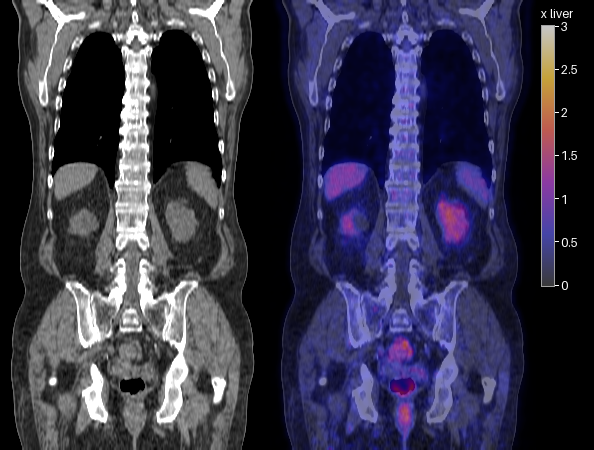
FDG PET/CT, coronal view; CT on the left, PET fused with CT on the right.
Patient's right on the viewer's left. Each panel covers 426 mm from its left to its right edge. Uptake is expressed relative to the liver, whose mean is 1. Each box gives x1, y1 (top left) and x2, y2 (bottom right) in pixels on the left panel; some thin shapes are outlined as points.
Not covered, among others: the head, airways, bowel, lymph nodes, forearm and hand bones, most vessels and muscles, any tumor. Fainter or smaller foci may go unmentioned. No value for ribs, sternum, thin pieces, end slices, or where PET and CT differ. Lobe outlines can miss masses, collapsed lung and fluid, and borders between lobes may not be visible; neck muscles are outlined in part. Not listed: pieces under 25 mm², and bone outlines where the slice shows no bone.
The plane lies in the back part of the trunk.
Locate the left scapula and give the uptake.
Outline 215,0 223,0 223,2 221,2 220,3 220,8 218,9 218,11 216,11 215,12 215,15 214,16 214,27 215,28 215,30 217,31 218,36 220,37 220,43 221,44 222,55 223,56 225,56 225,61 227,62 227,65 228,66 228,71 229,72 229,74 231,78 232,83 233,84 233,90 234,91 234,96 232,96 231,97 231,99 227,99 227,97 226,96 226,84 228,80 228,69 226,65 226,62 225,61 225,59 224,58 222,58 222,56 221,55 221,47 220,46 220,41 218,40 218,37 216,36 215,31 213,27 213,22 212,21 210,21 210,19 209,18 205,18 205,16 204,15 193,15 193,12 191,11 191,9 208,9 209,8 209,6 211,6 212,5 212,3 214,3 215,2; about 0.3 x liver.
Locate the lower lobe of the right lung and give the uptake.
At x1=52 y1=62 x2=124 y2=186; about 0.2 x liver.
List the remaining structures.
Upper lobe of the right lung: x1=72 y1=34 x2=121 y2=74; about 0.2 x liver
Right iliac bone: x1=65 y1=281 x2=96 y2=346; about 0.5 x liver
Aorta: x1=151 y1=81 x2=157 y2=96
Left kidney: x1=165 y1=200 x2=195 y2=243; about 1.3 x liver
Right ribs: x1=90 y1=22 x2=99 y2=27 and x1=114 y1=34 x2=119 y2=40 and x1=71 y1=37 x2=82 y2=49 and x1=122 y1=47 x2=126 y2=55 and x1=64 y1=59 x2=70 y2=71 and x1=59 y1=78 x2=64 y2=90 and x1=56 y1=97 x2=61 y2=108 and x1=54 y1=119 x2=59 y2=133 and x1=48 y1=147 x2=53 y2=158 and x1=48 y1=175 x2=51 y2=186 and x1=48 y1=209 x2=51 y2=218
Left gluteus maximus: x1=213 y1=412 x2=227 y2=449 and x1=229 y1=362 x2=237 y2=386; about 0.2 x liver
Spleen: x1=185 y1=162 x2=217 y2=208; about 0.7 x liver
Left gluteus medius: x1=189 y1=291 x2=236 y2=374; about 0.3 x liver
Left psoas muscle: x1=150 y1=209 x2=168 y2=268; about 0.3 x liver
Right pelvic bone: x1=82 y1=362 x2=107 y2=421; about 0.3 x liver
Liver: x1=54 y1=162 x2=96 y2=199; mean uptake on this slice 1.0 times the whole liver's mean
Left ribs: x1=167 y1=19 x2=183 y2=24 and x1=152 y1=31 x2=159 y2=40 and x1=192 y1=34 x2=202 y2=43 and x1=147 y1=47 x2=151 y2=55 and x1=202 y1=50 x2=209 y2=61 and x1=209 y1=69 x2=214 y2=80 and x1=212 y1=87 x2=217 y2=102 and x1=214 y1=112 x2=217 y2=124 and x1=218 y1=141 x2=222 y2=152 and x1=222 y1=169 x2=225 y2=180 and x1=220 y1=209 x2=223 y2=218
Upper lobe of the left lung: x1=156 y1=31 x2=203 y2=68; about 0.2 x liver
Right gluteus maximus: x1=30 y1=341 x2=55 y2=449; about 0.3 x liver
Lower lobe of the left lung: x1=152 y1=50 x2=221 y2=186; about 0.2 x liver
Right gluteus medius: x1=38 y1=287 x2=74 y2=361; about 0.3 x liver
Right femur: x1=50 y1=378 x2=55 y2=386
Right scapula: outline 37,0 52,0 53,5 57,6 61,12 64,12 65,16 76,16 77,12 83,12 83,18 72,18 71,21 65,21 56,34 46,75 47,102 45,105 40,102 40,81 43,80 45,69 48,65 58,22 53,18 48,6 44,2 37,2; about 0.4 x liver
Left paraspinal muscles: x1=138 y1=0 x2=158 y2=30; about 0.3 x liver
Right kidney: x1=69 y1=209 x2=97 y2=233
Vertebrae (parts of 17 levels): x1=131 y1=0 x2=135 y2=5 and x1=132 y1=12 x2=137 y2=21 and x1=126 y1=22 x2=144 y2=33 and x1=120 y1=34 x2=133 y2=43 and x1=138 y1=34 x2=151 y2=43 and x1=125 y1=50 x2=146 y2=68 and x1=126 y1=69 x2=146 y2=83 and x1=125 y1=84 x2=146 y2=99 and x1=129 y1=100 x2=146 y2=115 and x1=127 y1=116 x2=146 y2=130 and x1=122 y1=131 x2=147 y2=146 and x1=120 y1=147 x2=148 y2=165 and x1=116 y1=166 x2=149 y2=186 and x1=116 y1=187 x2=148 y2=208 and x1=116 y1=209 x2=146 y2=230 and x1=116 y1=234 x2=148 y2=249 and x1=111 y1=259 x2=124 y2=274 and x1=139 y1=259 x2=152 y2=271 and x1=108 y1=275 x2=125 y2=296 and x1=138 y1=275 x2=157 y2=296; about 0.6 x liver
Right psoas muscle: x1=96 y1=209 x2=113 y2=271; about 0.4 x liver
Left iliac bone and ischium: outline 181,281 197,281 197,286 194,286 191,293 188,294 184,309 185,343 182,355 187,366 187,377 180,384 181,405 176,412 175,418 172,418 171,421 162,421 159,424 156,412 159,411 165,399 166,375 178,355 177,347 173,346 169,340 165,340 171,308 170,297; about 0.4 x liver
Sacrum: x1=90 y1=294 x2=121 y2=340 and x1=141 y1=294 x2=170 y2=340 and x1=120 y1=309 x2=140 y2=330; about 0.5 x liver
Left femur: x1=213 y1=378 x2=224 y2=402
Right paraspinal muscles: x1=112 y1=0 x2=130 y2=30; about 0.3 x liver